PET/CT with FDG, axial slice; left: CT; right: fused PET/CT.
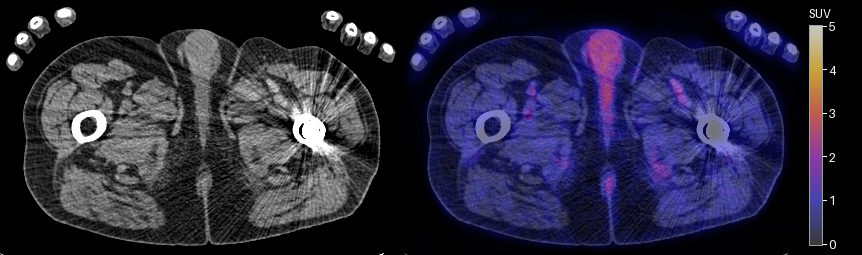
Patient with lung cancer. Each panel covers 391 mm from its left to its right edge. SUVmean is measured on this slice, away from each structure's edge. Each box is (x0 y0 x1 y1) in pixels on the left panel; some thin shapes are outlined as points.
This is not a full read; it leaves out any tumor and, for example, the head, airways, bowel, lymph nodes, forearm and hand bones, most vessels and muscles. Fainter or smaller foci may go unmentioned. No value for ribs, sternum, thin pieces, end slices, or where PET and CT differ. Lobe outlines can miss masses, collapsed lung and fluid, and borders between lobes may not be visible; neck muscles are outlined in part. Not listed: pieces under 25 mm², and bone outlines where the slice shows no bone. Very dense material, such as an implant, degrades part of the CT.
Upper thighs.
Anatomy and uptake:
Left gluteus maximus: (254 167 341 222); SUVmean about 0.8
Right gluteus maximus: (59 167 159 226); SUVmean about 0.6
Left femur: (293 112 325 149); SUVmean about 0.4
Right femur: (71 110 106 143); SUVmean about 0.6